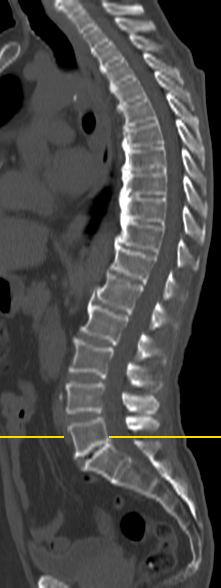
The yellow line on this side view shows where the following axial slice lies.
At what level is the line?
The slice is at L5.
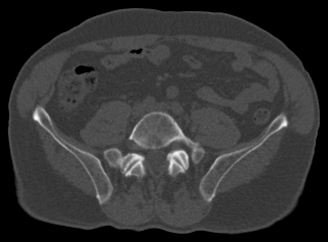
CT, axial slice, bone window.
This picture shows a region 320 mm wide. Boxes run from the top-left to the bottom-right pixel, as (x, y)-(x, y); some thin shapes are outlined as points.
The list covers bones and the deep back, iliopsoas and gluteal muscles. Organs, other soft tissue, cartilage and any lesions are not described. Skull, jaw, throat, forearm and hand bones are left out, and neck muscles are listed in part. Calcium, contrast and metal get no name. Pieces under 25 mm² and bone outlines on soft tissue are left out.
[{"structure": "L5", "location": "(129, 112)-(197, 149) and (126, 164)-(144, 178) and (169, 159)-(184, 177)"}, {"structure": "left iliac bone", "location": "outline (281, 113) (285, 113) (288, 119) (285, 128) (237, 161) (217, 185) (210, 203) (206, 203) (200, 192) (200, 182) (215, 159) (256, 142)"}, {"structure": "right iliac bone", "location": "outline (37, 105) (44, 109) (53, 128) (66, 142) (98, 159) (111, 185) (110, 197) (105, 203) (100, 204) (95, 197) (94, 184) (83, 165) (32, 118) (32, 110)"}, {"structure": "sacrum", "location": "(103, 148)-(141, 171) and (191, 147)-(203, 163) and (177, 152)-(188, 163)"}, {"structure": "left paraspinal muscles", "location": "(164, 180)-(201, 223)"}, {"structure": "right paraspinal muscles", "location": "(110, 179)-(152, 221)"}, {"structure": "left gluteus medius", "location": "outline (274, 134) (281, 134) (281, 146) (266, 169) (235, 189) (220, 189) (227, 174)"}, {"structure": "right gluteus medius", "location": "outline (37, 130) (44, 131) (57, 147) (78, 162) (90, 182) (87, 192) (54, 169) (45, 155)"}, {"structure": "left psoas muscle", "location": "(191, 108)-(235, 149)"}, {"structure": "right iliopsoas muscle", "location": "(60, 102)-(129, 147)"}]